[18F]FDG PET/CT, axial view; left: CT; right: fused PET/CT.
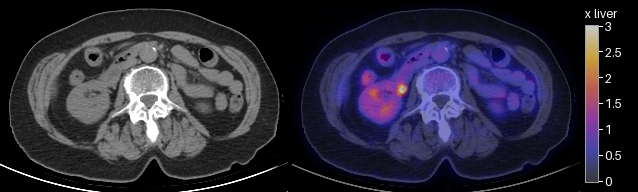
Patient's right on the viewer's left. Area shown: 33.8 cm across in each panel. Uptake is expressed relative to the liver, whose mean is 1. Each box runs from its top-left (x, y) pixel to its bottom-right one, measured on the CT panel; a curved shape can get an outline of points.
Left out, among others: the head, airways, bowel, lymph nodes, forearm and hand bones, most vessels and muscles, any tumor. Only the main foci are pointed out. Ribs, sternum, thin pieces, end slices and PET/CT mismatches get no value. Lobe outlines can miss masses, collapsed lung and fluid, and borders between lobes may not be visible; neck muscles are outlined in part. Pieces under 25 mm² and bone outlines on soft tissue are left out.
The slice passes through the abdomen.
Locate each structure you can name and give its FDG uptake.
Left kidney: (197, 102) to (210, 112). The right kidney is at (67, 81) to (109, 123), mean uptake 1.3 times the liver's. The aorta is at (140, 45) to (157, 62). Inferior vena cava: (124, 59) to (136, 67). The left deep back muscles are at (159, 115) to (202, 155), mean uptake 0.3 times the liver's. The right deep back muscles are at (100, 122) to (145, 158), mean uptake 0.3 times the liver's. Left psoas: (171, 83) to (182, 103). The right psoas is at (116, 87) to (123, 106). Vertebrae (parts of two levels) outline (145, 66) (162, 72) (166, 79) (166, 97) (181, 109) (172, 108) (165, 114) (155, 104) (158, 96) (152, 93) (139, 97) (142, 105) (136, 111) (133, 122) (127, 112) (113, 115) (131, 100) (125, 86) (127, 77) (132, 71) and (153, 108) to (164, 117) and (149, 109) to (154, 125) and (136, 110) to (145, 120) and (147, 121) to (156, 138): mean uptake 0.7 times the liver's.
Increased uptake in or close to the right kidney lies at (106, 85) to (114, 93); peak above 3 times the liver's mean, the top of the scale.